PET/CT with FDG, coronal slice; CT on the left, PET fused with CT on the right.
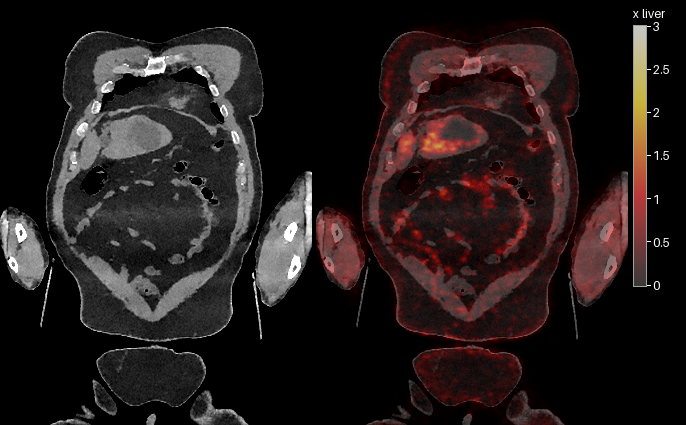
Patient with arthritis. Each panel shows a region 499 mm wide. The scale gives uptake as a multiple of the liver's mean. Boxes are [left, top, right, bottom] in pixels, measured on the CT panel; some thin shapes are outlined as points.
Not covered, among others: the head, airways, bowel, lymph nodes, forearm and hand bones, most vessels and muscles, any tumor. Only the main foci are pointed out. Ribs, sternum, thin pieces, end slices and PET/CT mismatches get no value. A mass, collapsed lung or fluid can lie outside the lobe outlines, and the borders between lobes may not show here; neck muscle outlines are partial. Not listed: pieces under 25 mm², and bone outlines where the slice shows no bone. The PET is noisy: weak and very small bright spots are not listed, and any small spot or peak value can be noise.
The plane lies in the front part of the trunk.
The liver is at [79, 114, 172, 169], here 0.9 times the whole liver's mean. The right middle lobe is at outline 124,72 131,72 135,76 145,76 156,72 156,75 151,79 147,79 144,83 132,86 123,93 114,91 111,98 105,99 102,104 102,96 105,92 112,90 114,82. Left upper lobe at [171, 66, 209, 86] and [210, 102, 223, 119]. Right ventricle: [169, 96, 187, 108]. Sternum: [144, 56, 165, 74]. Right ribs: [101, 82, 107, 93] and [92, 101, 99, 113] and [77, 124, 83, 134]. Left ribs: [204, 72, 208, 75] and [209, 85, 217, 95] and [220, 105, 227, 115] and [232, 131, 238, 143].